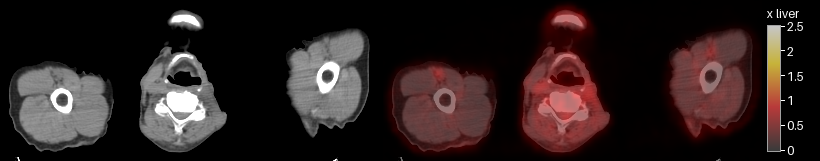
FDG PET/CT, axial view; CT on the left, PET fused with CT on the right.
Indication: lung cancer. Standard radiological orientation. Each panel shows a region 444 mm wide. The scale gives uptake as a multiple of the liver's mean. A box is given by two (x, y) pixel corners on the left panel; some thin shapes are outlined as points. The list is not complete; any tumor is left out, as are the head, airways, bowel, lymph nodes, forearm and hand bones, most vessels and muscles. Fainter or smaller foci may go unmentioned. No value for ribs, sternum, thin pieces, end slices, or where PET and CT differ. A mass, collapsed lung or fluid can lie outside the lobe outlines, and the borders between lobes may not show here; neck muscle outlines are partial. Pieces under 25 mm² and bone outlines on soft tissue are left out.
Level of the middle cervical spine.
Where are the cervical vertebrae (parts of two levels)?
At (171, 92)-(194, 110) and (167, 95)-(171, 108) and (189, 97)-(197, 110) and outline (161, 99) (161, 102) (179, 121) (186, 119) (201, 108) (204, 109) (204, 115) (203, 117) (195, 117) (184, 122) (177, 122) (166, 111) (163, 112) (156, 109) and (156, 110)-(163, 114) and (194, 117)-(202, 120) and (175, 123)-(184, 133).
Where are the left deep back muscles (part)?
At (186, 125)-(199, 137).
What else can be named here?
Left humerus: (317, 62)-(338, 92); mean uptake 0.2 times the liver's
Right humerus: (51, 88)-(71, 112); mean uptake 0.2 times the liver's